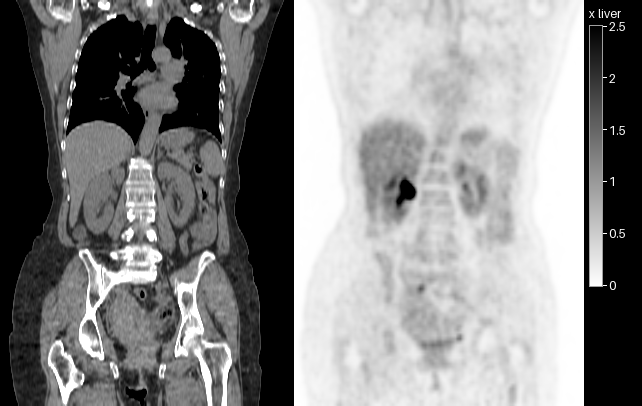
18F-FDG PET/CT, coronal slice; left: CT; right: PET, darker meaning more uptake.
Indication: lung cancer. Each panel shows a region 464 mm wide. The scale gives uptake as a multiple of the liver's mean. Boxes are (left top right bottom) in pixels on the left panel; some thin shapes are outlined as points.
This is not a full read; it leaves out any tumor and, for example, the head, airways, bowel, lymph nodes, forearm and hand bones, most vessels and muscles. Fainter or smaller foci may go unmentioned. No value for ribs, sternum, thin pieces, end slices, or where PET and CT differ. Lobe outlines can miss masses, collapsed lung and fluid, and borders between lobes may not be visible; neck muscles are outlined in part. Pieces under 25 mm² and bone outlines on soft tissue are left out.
The plane lies in the middle of the trunk.
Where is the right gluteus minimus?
At (64 322 78 339).
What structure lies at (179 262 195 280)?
Left iliacus.
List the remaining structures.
Pulmonary artery: (162 62 175 77) and (135 75 151 83); mean uptake 0.7 times the liver's
Stomach: (160 128 194 149); mean uptake 0.9 times the liver's
Right upper lobe: (76 16 142 86); mean uptake 0.3 times the liver's
Left psoas: (157 191 173 249); mean uptake 0.3 times the liver's
Right adrenal gland: (127 153 128 158)
Left inferior pubic (ischiopubic) ramus: (158 362 165 377)
Left adrenal gland: (157 150 162 158)
Right femur: (48 340 83 405); mean uptake 0.3 times the liver's
Right humerus: (49 0 74 21); mean uptake 0.2 times the liver's
Right lower lobe: (67 84 143 143); mean uptake 0.3 times the liver's
Right gluteus medius: (49 256 84 343); mean uptake 0.4 times the liver's
Spleen: (200 141 222 177); mean uptake 0.7 times the liver's
Left gluteus minimus: outline 198,294 203,294 203,302 208,312 208,318 218,334 218,339 212,339 208,331 205,330 197,308; mean uptake 0.3 times the liver's
Left kidney: (157 162 194 227); mean uptake 1.0 times the liver's
Right middle lobe: (105 81 115 86)
Left ilium and acetabulum: outline 203,253 213,253 214,256 200,275 196,287 195,302 203,333 198,333 197,336 190,336 189,339 185,340 186,355 174,355 179,328 182,324 182,312 178,302 178,284 181,284 182,281 184,284 189,284 190,281 195,280 198,262; mean uptake 0.4 times the liver's
Left gluteus medius: (201 262 236 349); mean uptake 0.3 times the liver's
Right ribs: (107 12 115 21) and (90 28 96 30) and (81 37 85 43) and (75 50 80 58) and (72 66 76 74) and (70 81 74 90) and (67 97 71 108) and (64 119 67 127) and (62 141 64 149) and (62 169 65 177)
Sacrum: (102 269 156 296); mean uptake 0.7 times the liver's
Left ribs: (184 19 193 27) and (205 31 212 36) and (216 44 220 49) and (220 53 224 58) and (221 66 225 74) and (220 81 224 93) and (219 100 222 111) and (220 125 223 133) and (222 150 225 158) and (220 178 223 186)
Left lower lobe: (160 91 220 140); mean uptake 0.3 times the liver's
Left humerus: (229 0 253 21); mean uptake 0.2 times the liver's
Left atrium: (139 84 170 105); mean uptake 0.7 times the liver's
Right scapula: (82 0 87 8) and (64 19 70 21)
Right gluteus maximus: (42 294 53 339)
Right psoas: (110 191 123 236); mean uptake 0.4 times the liver's
Right kidney: (83 172 113 233) and (111 169 123 180); mean uptake 1.2 times the liver's
Right clavicle: (99 3 108 8)
Right inferior pubic (ischiopubic) ramus and ischium: (110 362 118 377)
Left femur: (183 331 230 405); mean uptake 0.4 times the liver's
Right ilium and acetabulum: (78 250 103 358); mean uptake 0.6 times the liver's
Left upper lobe: (164 19 219 96); mean uptake 0.3 times the liver's
Vertebrae (parts of 7 levels): (146 0 151 5) and (134 156 144 161) and (126 169 153 183) and (126 187 155 205) and (127 209 154 224) and (122 228 133 239) and (146 228 156 239) and (111 247 161 268); mean uptake 0.7 times the liver's
Liver: (66 122 130 227); mean uptake on this slice 1.1 times the whole liver's mean
Pancreas: (173 156 193 168); mean uptake 0.6 times the liver's
Left clavicle: (191 6 200 11)
Aorta: (139 116 160 155) and (153 47 170 61); mean uptake 0.8 times the liver's
Increased uptake in or close to the right kidney lies at (102 178 121 205); peak above 2.5 times the liver's mean, the top of the scale.